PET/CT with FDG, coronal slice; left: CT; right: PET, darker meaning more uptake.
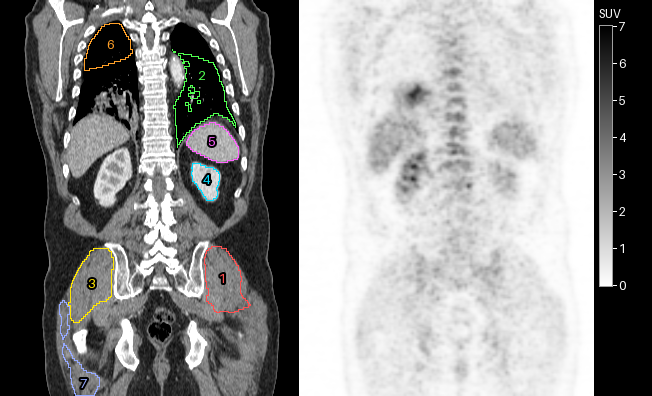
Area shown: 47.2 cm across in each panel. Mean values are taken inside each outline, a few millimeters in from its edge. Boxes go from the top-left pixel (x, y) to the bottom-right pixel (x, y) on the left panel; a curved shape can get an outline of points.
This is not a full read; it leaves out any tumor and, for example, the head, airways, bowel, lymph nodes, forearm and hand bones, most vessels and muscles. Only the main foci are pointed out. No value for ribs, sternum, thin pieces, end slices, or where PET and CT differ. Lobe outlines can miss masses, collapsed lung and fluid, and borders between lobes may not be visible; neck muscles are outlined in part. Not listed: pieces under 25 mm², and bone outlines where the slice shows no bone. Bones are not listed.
The plane lies in the back part of the trunk.
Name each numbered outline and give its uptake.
1: left gluteus medius, SUVmean 0.8
2: left lower lobe, SUVmean 0.7
3: right gluteus medius, SUVmean 0.9
4: left kidney, SUVmean 2.0
5: spleen, SUVmean 1.9
6: right upper lobe, SUVmean 0.6
7: right gluteus maximus, SUVmean 0.6
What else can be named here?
Right kidney: (94, 148) to (130, 205); SUVmean 2.8
Liver: (67, 114) to (128, 177); SUVmean 2.1
Right lower lobe: outline (131, 54) (135, 68) (136, 78) (133, 82) (136, 83) (136, 91) (119, 78) (114, 78) (109, 82) (98, 83) (91, 90) (93, 94) (92, 106) (89, 107) (89, 110) (86, 108) (84, 115) (73, 123) (78, 110) (81, 86) (84, 82) (84, 71) (120, 62) and (124, 120) to (135, 128) and (135, 96) to (137, 104); SUVmean 0.6
Left upper lobe: (170, 24) to (213, 61); SUVmean 0.6
Aorta: (170, 56) to (183, 87); SUVmean 0.8
Left deep back muscles: (173, 221) to (191, 249) and (153, 0) to (171, 18); SUVmean 1.1
Right deep back muscles: (127, 0) to (144, 18) and (128, 236) to (147, 258) and (131, 221) to (144, 234); SUVmean 0.9
Left gluteus maximus: (217, 298) to (265, 395); SUVmean 0.7
On PET there is increased uptake at (111, 163) to (118, 168), (111, 176) to (116, 181) and (117, 156) to (122, 159), in or next to the right kidney (highest among them: peak SUV 5.8 in this picture).
A focus of increased uptake lies in the chest, right of the midline, at (104, 84) to (130, 100); peak SUV 5.7 in this picture.